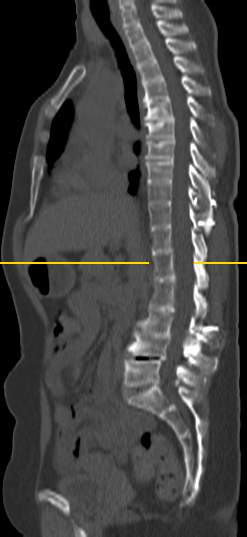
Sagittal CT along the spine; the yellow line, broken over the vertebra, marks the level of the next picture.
The slice is at L1.
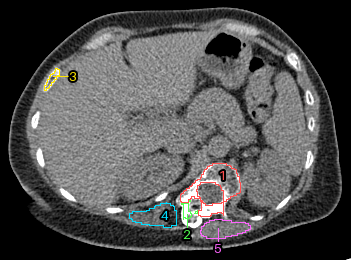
Transverse CT slice, soft-tissue window.
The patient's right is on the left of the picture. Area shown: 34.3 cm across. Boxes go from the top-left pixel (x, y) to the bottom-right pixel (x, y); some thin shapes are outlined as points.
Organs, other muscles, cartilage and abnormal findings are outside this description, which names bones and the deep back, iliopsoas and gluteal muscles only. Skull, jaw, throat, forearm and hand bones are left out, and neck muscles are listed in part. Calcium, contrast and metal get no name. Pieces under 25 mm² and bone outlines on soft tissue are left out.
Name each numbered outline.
1: L1 vertebra
2: T12 vertebra
3: right 7th rib
4: right deep back muscles
5: left deep back muscles
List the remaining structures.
Left 7th rib: (289, 54) to (299, 67)
Left 8th rib: (306, 91) to (313, 102)
Left 9th rib: (309, 117) to (313, 128)
Left 10th rib: (306, 151) to (313, 167)
Left 11th rib: (277, 196) to (290, 209)
Left 12th rib: (252, 216) to (262, 219)
Right 8th rib: (32, 113) to (39, 127)
Right 9th rib: (37, 148) to (43, 165)
Right 10th rib: (60, 188) to (74, 199)
Right 11th rib: (107, 208) to (120, 212)
Right 12th rib: (155, 193) to (166, 201)